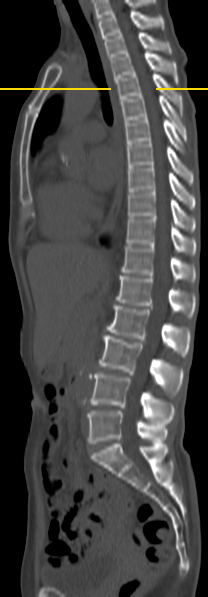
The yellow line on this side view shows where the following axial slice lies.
Level: T5.
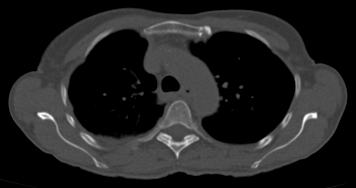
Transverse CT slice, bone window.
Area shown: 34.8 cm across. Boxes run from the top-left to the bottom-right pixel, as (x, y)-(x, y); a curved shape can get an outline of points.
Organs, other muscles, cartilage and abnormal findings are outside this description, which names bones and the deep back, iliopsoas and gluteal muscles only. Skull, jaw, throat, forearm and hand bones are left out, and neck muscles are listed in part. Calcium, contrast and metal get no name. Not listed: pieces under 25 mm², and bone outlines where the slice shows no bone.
Anatomy:
T5 vertebra: (163, 100)-(193, 129) and outline (160, 134) (175, 142) (180, 142) (191, 136) (199, 138) (183, 147) (177, 156) (165, 142) (157, 139)
Left 1st rib: (201, 26)-(211, 34)
Left 2nd rib: (246, 30)-(270, 47)
Left 3rd rib: (295, 76)-(299, 96)
Left 4th rib: (281, 113)-(291, 127)
Left 5th rib: (255, 136)-(271, 149)
Left 6th rib: (196, 127)-(202, 136)
Right 2nd rib: (84, 31)-(110, 56)
Right 3rd rib: (61, 86)-(65, 105)
Right 4th rib: (66, 114)-(74, 125)
Right 5th rib: (81, 133)-(102, 149)
Right 6th rib: (129, 123)-(161, 147)
Sternum: (147, 20)-(201, 36)
Left scapula: outline (308, 112) (315, 112) (317, 115) (304, 124) (295, 139) (269, 153) (256, 167) (252, 166) (254, 162) (271, 150) (288, 142) (300, 129) (303, 116)
Right scapula: outline (41, 111) (52, 115) (60, 133) (67, 140) (83, 148) (106, 166) (97, 166) (88, 154) (61, 138) (51, 120) (41, 119) (38, 116) (38, 112)
Left deep back muscles: (183, 145)-(216, 164)
Right deep back muscles: (138, 143)-(173, 164)